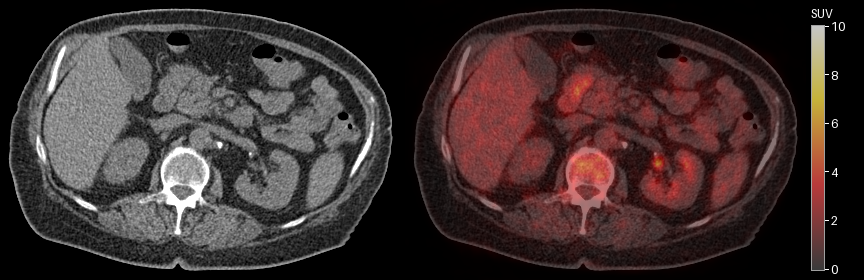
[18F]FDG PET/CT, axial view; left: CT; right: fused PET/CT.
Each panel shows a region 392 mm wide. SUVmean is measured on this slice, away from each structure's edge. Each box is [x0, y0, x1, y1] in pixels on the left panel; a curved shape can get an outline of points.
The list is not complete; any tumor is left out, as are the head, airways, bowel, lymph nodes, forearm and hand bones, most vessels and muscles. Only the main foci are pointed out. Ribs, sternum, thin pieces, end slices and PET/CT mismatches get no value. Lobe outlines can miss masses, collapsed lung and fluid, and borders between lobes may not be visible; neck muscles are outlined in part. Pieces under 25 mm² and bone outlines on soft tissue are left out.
The slice passes through the abdomen.
[{"structure": "gallbladder", "location": "[109, 37, 150, 96]", "uptake": "mean SUV 0.8, below the liver"}, {"structure": "left kidney", "location": "[235, 150, 299, 209]", "uptake": "mean SUV 2.2, similar to the liver"}, {"structure": "right kidney", "location": "[103, 137, 148, 182]", "uptake": "mean SUV 1.7, similar to the liver"}, {"structure": "liver", "location": "[43, 34, 133, 189]", "uptake": "mean SUV 2.0"}, {"structure": "pancreas", "location": "[177, 74, 216, 115]", "uptake": "mean SUV 1.9, similar to the liver"}, {"structure": "spleen", "location": "[306, 153, 342, 207]", "uptake": "mean SUV 1.7, similar to the liver"}, {"structure": "stomach with its contents", "location": "[172, 65, 193, 78]"}, {"structure": "aorta", "location": "[189, 128, 210, 149]", "uptake": "mean SUV 1.8, similar to the liver"}, {"structure": "IVC", "location": "[155, 114, 184, 129]", "uptake": "mean SUV 1.6, below the liver"}, {"structure": "left paraspinal muscles", "location": "[185, 210, 251, 247]", "uptake": "mean SUV 0.8"}, {"structure": "right paraspinal muscles", "location": "[105, 207, 174, 239]", "uptake": "mean SUV 1.1"}, {"structure": "left psoas muscle", "location": "[212, 173, 221, 195]"}, {"structure": "right psoas muscle", "location": "[151, 170, 156, 186]"}, {"structure": "vertebra", "location": "outline 175,148 190,148 208,165 207,182 199,193 205,202 195,199 194,206 182,210 177,227 179,233 175,233 177,207 174,204 164,199 142,202 145,197 162,192 165,187 162,163", "uptake": "mean SUV 3.6"}, {"structure": "right ribs", "location": "[49, 76, 54, 89] and [37, 136, 44, 159] and [75, 197, 94, 209]"}, {"structure": "left ribs", "location": "[351, 135, 371, 175] and [285, 216, 305, 226]"}]
On PET there is increased uptake at [250, 159, 256, 166], in or next to the left kidney (SUV up to 5.6 here).